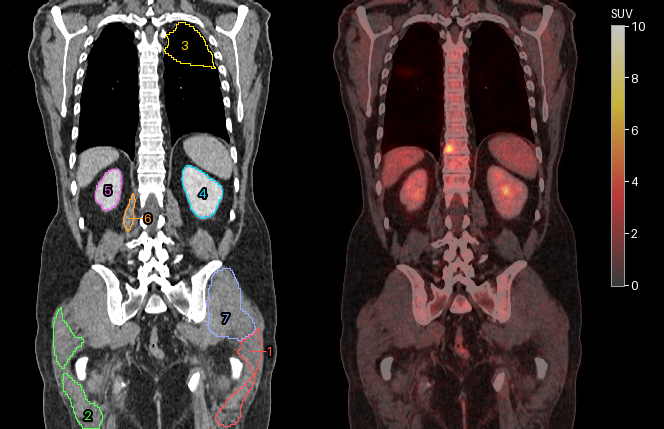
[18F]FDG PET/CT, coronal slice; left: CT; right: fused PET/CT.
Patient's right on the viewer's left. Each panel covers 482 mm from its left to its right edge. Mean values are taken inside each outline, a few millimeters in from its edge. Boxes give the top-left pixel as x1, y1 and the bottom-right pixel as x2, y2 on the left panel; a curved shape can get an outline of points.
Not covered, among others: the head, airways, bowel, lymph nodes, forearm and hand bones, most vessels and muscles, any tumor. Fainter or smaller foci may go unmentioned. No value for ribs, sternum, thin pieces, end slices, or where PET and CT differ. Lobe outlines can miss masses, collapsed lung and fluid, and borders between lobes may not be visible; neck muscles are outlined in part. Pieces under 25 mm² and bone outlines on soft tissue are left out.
The plane lies in the back part of the trunk.
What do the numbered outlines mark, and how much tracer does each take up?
1: left gluteus maximus, SUVmean 0.5
2: right gluteus maximus, SUVmean 0.6
3: left upper lobe, SUVmean 0.3
4: left kidney, SUVmean 2.6
5: right kidney, SUVmean 3.0
6: right psoas, SUVmean 0.8
7: left gluteus medius, SUVmean 0.7
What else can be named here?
Liver: x1=76 y1=146 x2=118 y2=186; SUVmean 2.5
Left lower lobe: x1=164 y1=54 x2=228 y2=143; SUVmean 0.3
Right lower lobe: x1=76 y1=62 x2=137 y2=158; SUVmean 0.4
Right upper lobe: x1=86 y1=22 x2=136 y2=74; SUVmean 0.4
Spleen: x1=183 y1=135 x2=231 y2=179; SUVmean 2.0
Left deep back muscles: x1=153 y1=0 x2=172 y2=16; SUVmean 1.1
Right deep back muscles: x1=124 y1=0 x2=146 y2=16; SUVmean 0.9
Right gluteus medius: x1=67 y1=270 x2=108 y2=327; SUVmean 0.7
Left psoas: x1=167 y1=191 x2=180 y2=224; SUVmean 0.9
Left ilium: x1=191 y1=260 x2=220 y2=321; SUVmean 1.6
Left ischium: x1=188 y1=373 x2=197 y2=391
Right ilium: x1=92 y1=264 x2=122 y2=323; SUVmean 1.6
Sacrum: x1=161 y1=281 x2=191 y2=317 and x1=121 y1=285 x2=146 y2=321 and x1=144 y1=296 x2=166 y2=312; SUVmean 1.6
Left femur: x1=231 y1=358 x2=241 y2=377
Right femur: x1=76 y1=358 x2=86 y2=379
Left scapula: outline 239,6 246,7 246,14 234,37 242,112 240,121 238,119 239,88 236,81 236,58 233,43 228,35 220,33 216,29 231,30 238,16; SUVmean 0.9
Right scapula: outline 54,6 58,7 61,20 69,34 74,34 86,26 85,31 71,36 67,43 64,64 64,115 62,115 61,111 65,37 54,21 51,12; SUVmean 1.0
Vertebrae (parts of 18 levels): x1=147 y1=0 x2=152 y2=5 and x1=145 y1=7 x2=152 y2=16 and x1=128 y1=13 x2=145 y2=25 and x1=152 y1=13 x2=169 y2=25 and x1=140 y1=32 x2=148 y2=46 and x1=150 y1=32 x2=157 y2=46 and x1=140 y1=47 x2=157 y2=63 and x1=139 y1=64 x2=157 y2=78 and x1=140 y1=79 x2=157 y2=91 and x1=139 y1=92 x2=158 y2=106 and x1=140 y1=107 x2=160 y2=121 and x1=139 y1=124 x2=162 y2=136 and x1=138 y1=139 x2=164 y2=153 and x1=138 y1=155 x2=164 y2=171 and x1=138 y1=174 x2=164 y2=192 and x1=140 y1=193 x2=146 y2=205 and x1=156 y1=193 x2=162 y2=205 and x1=140 y1=215 x2=145 y2=228 and x1=158 y1=215 x2=164 y2=226 and outline 160,230 173,242 161,242 160,259 153,244 146,259 144,259 144,245 142,243 134,246 126,244 131,240 137,240 142,232 145,234 146,242 148,238 157,240 and x1=138 y1=249 x2=142 y2=259 and x1=142 y1=249 x2=167 y2=276 and x1=174 y1=255 x2=182 y2=261 and x1=128 y1=260 x2=132 y2=263 and outline 140,266 141,274 144,279 155,274 160,279 165,279 163,284 159,284 153,278 150,282 144,284 138,278 138,270 and x1=164 y1=266 x2=169 y2=276; SUVmean 2.4 away from the focus
Right ribs: x1=98 y1=15 x2=128 y2=27 and x1=135 y1=30 x2=139 y2=38 and x1=84 y1=36 x2=92 y2=46 and x1=138 y1=43 x2=140 y2=50 and x1=80 y1=52 x2=85 y2=63 and x1=77 y1=69 x2=83 y2=78 and x1=75 y1=84 x2=80 y2=95 and x1=74 y1=103 x2=79 y2=115 and x1=72 y1=127 x2=77 y2=140 and x1=70 y1=152 x2=74 y2=168 and x1=71 y1=180 x2=75 y2=194 and x1=79 y1=217 x2=83 y2=228
Left ribs: x1=170 y1=13 x2=203 y2=27 and x1=160 y1=30 x2=164 y2=36 and x1=209 y1=36 x2=216 y2=46 and x1=158 y1=45 x2=160 y2=50 and x1=214 y1=52 x2=221 y2=59 and x1=219 y1=66 x2=224 y2=74 and x1=222 y1=81 x2=228 y2=91 and x1=223 y1=97 x2=228 y2=108 and x1=227 y1=118 x2=230 y2=132 and x1=231 y1=146 x2=236 y2=162 and x1=235 y1=178 x2=238 y2=190 and x1=230 y1=210 x2=234 y2=218
On PET there is increased uptake at x1=196 y1=184 x2=205 y2=196, in or next to the left kidney (peak SUV 5.5 in this picture). Increased uptake in or close to the right kidney lies at x1=109 y1=189 x2=116 y2=196; peak SUV 4.6 in this picture.
There is a focus of increased uptake in the spine (peak SUV 7.4 in this picture), at x1=140 y1=142 x2=148 y2=153.